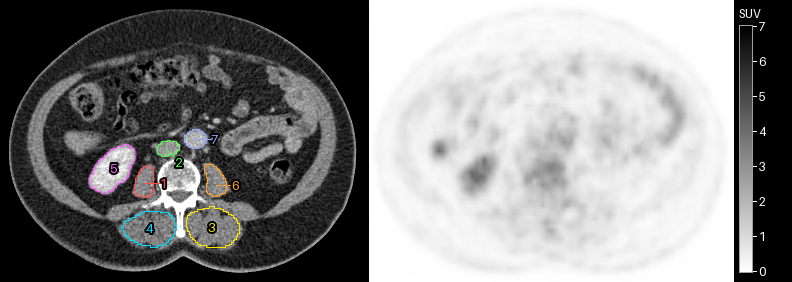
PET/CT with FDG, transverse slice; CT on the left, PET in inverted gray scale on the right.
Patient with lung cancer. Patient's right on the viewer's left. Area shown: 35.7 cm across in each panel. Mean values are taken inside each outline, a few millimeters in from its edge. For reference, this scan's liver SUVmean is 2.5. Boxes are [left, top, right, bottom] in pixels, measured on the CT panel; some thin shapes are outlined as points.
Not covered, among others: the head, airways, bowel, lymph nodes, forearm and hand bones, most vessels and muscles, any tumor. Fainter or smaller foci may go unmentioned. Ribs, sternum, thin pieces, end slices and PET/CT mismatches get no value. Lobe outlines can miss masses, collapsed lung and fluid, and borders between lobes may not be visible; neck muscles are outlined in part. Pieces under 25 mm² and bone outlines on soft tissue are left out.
Abdominal level.
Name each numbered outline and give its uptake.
1: right psoas, SUVmean 0.9
2: inferior vena cava, SUVmean 1.7, below the liver
3: left deep back muscles, SUVmean 0.9
4: right deep back muscles, SUVmean 0.8
5: right kidney, SUVmean 2.7, similar to the liver
6: left psoas, SUVmean 0.7
7: aorta, SUVmean 2.3, similar to the liver
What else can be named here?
Vertebra: [152, 159, 204, 236]; SUVmean 2.6